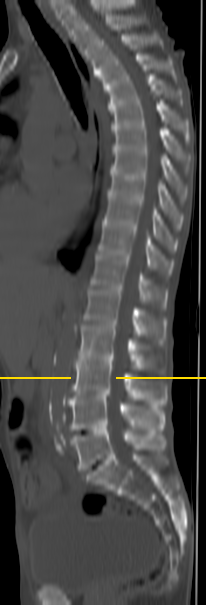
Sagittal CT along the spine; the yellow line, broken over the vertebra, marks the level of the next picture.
Level: L3.
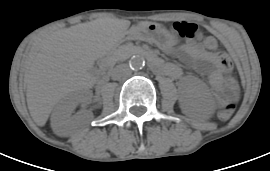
CT, axial slice, soft-tissue window.
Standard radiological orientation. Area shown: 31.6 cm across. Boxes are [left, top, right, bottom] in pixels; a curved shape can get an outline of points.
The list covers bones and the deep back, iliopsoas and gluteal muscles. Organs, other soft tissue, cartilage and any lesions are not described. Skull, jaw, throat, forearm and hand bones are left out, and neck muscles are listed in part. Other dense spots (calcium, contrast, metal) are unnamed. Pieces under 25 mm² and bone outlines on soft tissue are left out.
| Structure | Location |
|---|---|
| L3 vertebra | outline 133,77 149,80 155,92 155,109 160,114 178,120 153,117 141,123 141,132 134,119 128,119 121,125 113,122 92,125 92,122 118,110 121,89 |
| left deep back muscles | [146, 123, 196, 154] |
| right deep back muscles | [75, 128, 137, 157] |
| left psoas | [159, 78, 174, 110] |
| right psoas | [101, 85, 113, 112] |